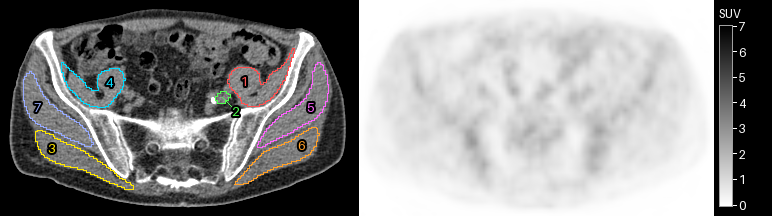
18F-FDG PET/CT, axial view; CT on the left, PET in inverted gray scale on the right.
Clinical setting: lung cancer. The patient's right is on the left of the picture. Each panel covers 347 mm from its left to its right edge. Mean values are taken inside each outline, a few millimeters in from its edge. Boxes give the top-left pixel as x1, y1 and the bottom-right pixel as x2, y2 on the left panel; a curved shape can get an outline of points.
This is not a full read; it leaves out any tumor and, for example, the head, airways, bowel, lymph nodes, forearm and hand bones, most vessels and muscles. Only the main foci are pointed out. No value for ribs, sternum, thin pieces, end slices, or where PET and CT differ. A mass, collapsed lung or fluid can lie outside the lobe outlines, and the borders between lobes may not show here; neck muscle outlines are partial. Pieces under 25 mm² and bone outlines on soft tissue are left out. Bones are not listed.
Pelvic level.
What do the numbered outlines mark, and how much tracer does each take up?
1: left iliopsoas, SUVmean 1.0
2: left iliac vein
3: right gluteus maximus, SUVmean 0.8
4: right iliopsoas, SUVmean 0.9
5: left gluteus medius, SUVmean 0.8
6: left gluteus maximus, SUVmean 0.7
7: right gluteus medius, SUVmean 0.9
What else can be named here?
Left iliac artery: x1=224 y1=84 x2=231 y2=92
Right iliac vein: x1=123 y1=90 x2=134 y2=98
Left deep back muscles: x1=197 y1=187 x2=208 y2=192
Right deep back muscles: x1=140 y1=181 x2=166 y2=192
Left gluteus minimus: outline 308,53 313,54 314,66 307,89 293,106 274,115 275,110 294,92 301,65; SUVmean 0.9
Right gluteus minimus: outline 38,58 42,58 49,81 76,117 58,106 47,95 38,77; SUVmean 0.9